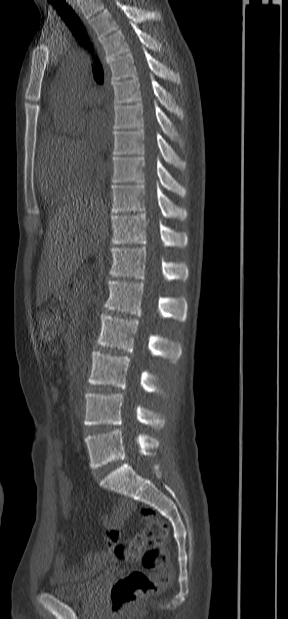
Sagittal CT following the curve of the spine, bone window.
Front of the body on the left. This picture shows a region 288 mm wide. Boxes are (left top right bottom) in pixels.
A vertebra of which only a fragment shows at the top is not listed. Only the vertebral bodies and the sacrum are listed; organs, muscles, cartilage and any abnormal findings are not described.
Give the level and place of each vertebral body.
Vertebral levels from the top down:
T2: (80 0 101 15) (only partly shown)
T3: (91 13 116 34)
T4: (102 33 127 57)
T5: (109 56 136 77)
T6: (114 80 140 102)
T7: (114 105 143 126)
T8: (114 131 143 154)
T9: (113 157 143 182)
T10: (113 185 143 210)
T11: (113 216 145 243)
T12: (111 249 145 278)
L1: (107 281 143 313)
L2: (99 317 136 350)
L3: (90 352 128 386)
L4: (86 394 122 423)
L5: (86 431 124 467)
Sacrum and coccyx: (100 464 187 609)